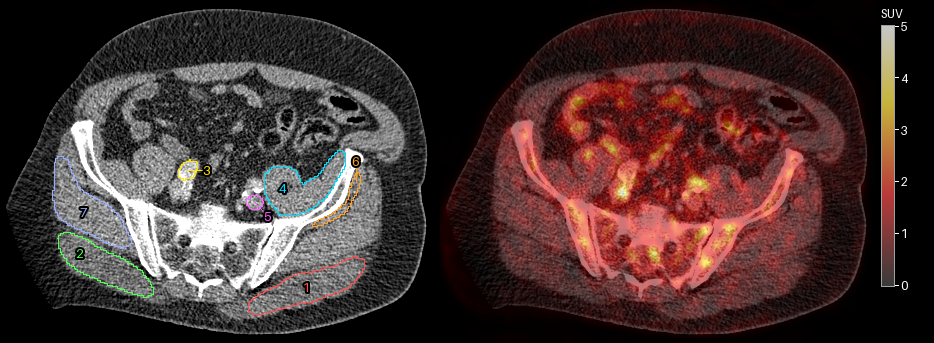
18F-FDG PET/CT, axial view; CT on the left, PET fused with CT on the right.
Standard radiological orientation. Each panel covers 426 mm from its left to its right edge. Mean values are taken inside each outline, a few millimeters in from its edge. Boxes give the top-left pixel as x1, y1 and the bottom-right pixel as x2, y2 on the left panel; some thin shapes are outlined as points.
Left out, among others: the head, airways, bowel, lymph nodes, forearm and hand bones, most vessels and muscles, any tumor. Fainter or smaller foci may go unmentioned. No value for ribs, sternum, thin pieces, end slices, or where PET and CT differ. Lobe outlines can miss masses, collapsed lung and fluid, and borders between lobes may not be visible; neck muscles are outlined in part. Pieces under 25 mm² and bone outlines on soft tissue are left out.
Pelvic level.
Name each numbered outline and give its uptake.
1: left gluteus maximus, SUVmean 0.7
2: right gluteus maximus, SUVmean 0.5
3: right iliac artery, SUVmean 2.0
4: left iliopsoas, SUVmean 1.1
5: left iliac vein
6: left gluteus minimus
7: right gluteus medius, SUVmean 0.8
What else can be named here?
Left iliac artery: x1=251 y1=179 x2=263 y2=192
Right iliac vein: x1=169 y1=179 x2=183 y2=197
Left deep back muscles: x1=209 y1=286 x2=234 y2=303; SUVmean 0.7
Right deep back muscles: x1=166 y1=276 x2=194 y2=297; SUVmean 0.7
Left gluteus medius: outline 371,176 379,186 379,211 373,237 362,245 326,255 307,265 286,268 284,261 306,236 342,218 351,209 361,184; SUVmean 0.8
Right gluteus minimus: outline 71,146 83,172 105,192 105,195 87,189 75,178 69,163; SUVmean 0.8
Right iliopsoas: x1=94 y1=138 x2=173 y2=198; SUVmean 1.2
Left ilium: outline 346,149 360,153 362,161 351,173 342,203 330,214 304,225 276,268 252,288 249,283 271,237 275,219 308,212 327,198 345,169; SUVmean 2.1
Right ilium: outline 86,119 93,121 94,157 102,174 121,192 150,207 146,210 146,221 156,256 156,275 141,263 120,201 98,185 83,166 72,126; SUVmean 2.0
Sacrum: x1=149 y1=204 x2=271 y2=288 and outline 183,273 193,275 198,283 203,283 209,278 222,280 217,285 206,286 202,290 200,297 198,295 198,287 188,282; SUVmean 1.8